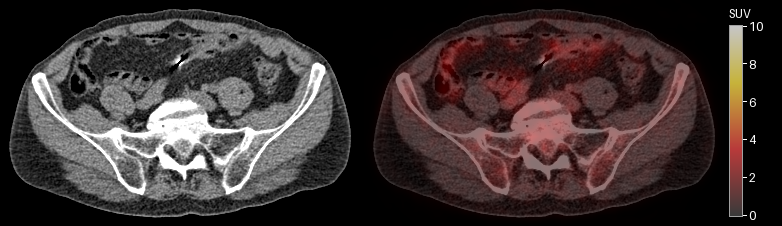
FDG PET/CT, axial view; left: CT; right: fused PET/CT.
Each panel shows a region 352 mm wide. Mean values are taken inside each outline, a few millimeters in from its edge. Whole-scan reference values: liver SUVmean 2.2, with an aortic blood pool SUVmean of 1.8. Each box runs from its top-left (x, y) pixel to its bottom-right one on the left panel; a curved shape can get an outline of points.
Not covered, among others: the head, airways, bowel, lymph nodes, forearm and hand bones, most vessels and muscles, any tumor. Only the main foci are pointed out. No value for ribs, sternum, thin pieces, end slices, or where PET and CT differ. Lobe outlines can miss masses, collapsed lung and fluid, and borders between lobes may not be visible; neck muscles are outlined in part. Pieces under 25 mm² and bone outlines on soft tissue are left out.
Pelvic level.
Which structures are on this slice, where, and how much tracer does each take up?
Left iliac artery: (202, 84) to (217, 92). Right iliac artery at (145, 79) to (166, 98). The left iliac vein is at (185, 90) to (217, 110), SUVmean 1.5, below the liver. Right iliac vein at (138, 96) to (154, 109). Left deep back muscles, (190, 172) to (218, 198), SUVmean 0.8. Right deep back muscles (148, 172) to (178, 197): SUVmean 0.8. Left gluteus maximus (247, 162) to (298, 194): SUVmean 0.6. Right gluteus maximus (59, 162) to (123, 200): SUVmean 0.5. Left gluteus medius, outline (325, 85) (331, 93) (331, 112) (321, 137) (308, 149) (277, 166) (259, 169) (262, 155) (309, 112), SUVmean 0.7. The right gluteus medius is at outline (33, 99) (62, 130) (100, 153) (109, 169) (98, 171) (45, 146) (31, 126) (30, 101), SUVmean 0.6. Left iliacus, outline (302, 75) (308, 76) (306, 90) (291, 114) (266, 126) (247, 121) (245, 118) (252, 111) (286, 101), SUVmean 0.7. Left psoas (216, 78) to (252, 112): SUVmean 0.7. The right iliopsoas is at (65, 84) to (132, 130), SUVmean 0.7. Left ilium outline (315, 62) (323, 65) (324, 72) (311, 103) (263, 148) (244, 183) (227, 194) (222, 186) (225, 168) (247, 140) (248, 128) (268, 130) (283, 124) (301, 104): SUVmean 1.3. Right ilium, outline (39, 71) (46, 78) (55, 103) (73, 124) (90, 133) (106, 133) (117, 128) (118, 146) (133, 161) (140, 162) (146, 184) (143, 194) (130, 191) (121, 183) (115, 168) (100, 149) (51, 114) (31, 81), SUVmean 1.3. Sacrum, (116, 113) to (247, 178), SUVmean 1.3. Vertebra: (150, 101) to (195, 118).